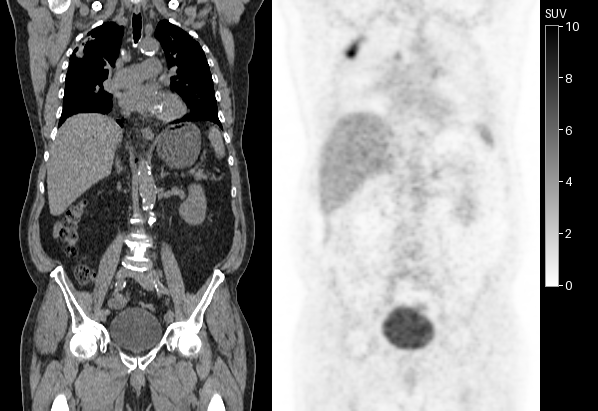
PET/CT with FDG, coronal reformat; CT on the left, PET in inverted gray scale on the right.
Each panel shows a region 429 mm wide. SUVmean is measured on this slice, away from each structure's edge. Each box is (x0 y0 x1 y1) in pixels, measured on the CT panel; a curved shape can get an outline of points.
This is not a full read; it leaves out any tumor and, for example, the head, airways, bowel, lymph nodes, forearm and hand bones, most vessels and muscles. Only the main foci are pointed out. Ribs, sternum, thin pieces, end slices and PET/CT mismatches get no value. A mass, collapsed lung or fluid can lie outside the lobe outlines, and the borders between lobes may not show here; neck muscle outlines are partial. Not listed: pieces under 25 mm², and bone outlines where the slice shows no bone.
The plane lies in the middle of the trunk.
[{"structure": "left adrenal", "location": "(160 167 167 177)"}, {"structure": "right adrenal", "location": "(115 156 121 172)"}, {"structure": "bladder", "location": "(110 308 161 350)", "uptake": "SUV up to 7.7 here"}, {"structure": "left kidney", "location": "(179 184 205 224)"}, {"structure": "liver", "location": "(46 114 121 215)", "uptake": "mean SUV 3.3"}, {"structure": "lower lobe of the left lung", "location": "(173 111 221 128)"}, {"structure": "lower lobe of the right lung", "location": "(59 101 111 125) and (117 120 121 127)", "uptake": "mean SUV 1.0, well below the liver"}, {"structure": "middle lobe of the right lung", "location": "(63 84 111 106)", "uptake": "mean SUV 1.1, well below the liver"}, {"structure": "upper lobe of the left lung", "location": "(154 21 216 112)", "uptake": "mean SUV 0.9, well below the liver"}, {"structure": "upper lobe of the right lung", "location": "(65 23 122 87)", "uptake": "mean SUV 0.9, well below the liver"}, {"structure": "pancreas", "location": "(194 171 207 179)"}, {"structure": "spleen", "location": "(208 128 224 157)", "uptake": "mean SUV 2.7, below the liver"}, {"structure": "stomach with its contents", "location": "(155 124 200 168)", "uptake": "mean SUV 0.8, well below the liver"}, {"structure": "heart muscle", "location": "(157 92 185 121)", "uptake": "mean SUV 1.9, below the liver"}, {"structure": "left atrium", "location": "(120 84 162 113)", "uptake": "mean SUV 2.4, below the liver"}, {"structure": "left ventricle", "location": "(158 98 171 113)"}, {"structure": "aorta", "location": "(137 158 155 209) and (139 39 157 52)", "uptake": "mean SUV 2.6, below the liver"}, {"structure": "left iliac artery", "location": "(148 268 167 294) and (168 310 173 314)", "uptake": "mean SUV 2.2, below the liver"}, {"structure": "right iliac artery", "location": "(114 280 124 292)"}, {"structure": "right external iliac artery", "location": "(104 310 108 312)"}, {"structure": "left iliac vein", "location": "(128 270 153 290)", "uptake": "mean SUV 2.2, below the liver"}, {"structure": "left external iliac vein", "location": "(164 312 172 322)"}, {"structure": "right common iliac vein", "location": "(116 266 127 279)", "uptake": "mean SUV 2.3, below the liver"}, {"structure": "right iliac vein", "location": "(100 310 106 322)"}, {"structure": "IVC", "location": "(123 113 129 115)"}, {"structure": "portal or splenic vein", "location": "(188 167 194 174)"}, {"structure": "pulmonary artery", "location": "(113 58 161 87)", "uptake": "mean SUV 2.2, below the liver"}, {"structure": "left gluteus medius", "location": "(219 287 233 327)", "uptake": "mean SUV 0.9"}, {"structure": "right gluteus medius", "location": "(35 285 56 339)", "uptake": "mean SUV 0.8"}, {"structure": "left gluteus minimus", "location": "(206 291 222 335)", "uptake": "mean SUV 0.9"}, {"structure": "right gluteus minimus", "location": "(56 285 67 331)", "uptake": "mean SUV 1.1"}, {"structure": "left iliopsoas muscle", "location": "outline 164,248 170,251 176,263 183,292 186,295 197,291 211,274 205,294 200,298 187,318 183,320 175,318 174,302 165,279 162,256 and (198 343 211 376)", "uptake": "mean SUV 1.0"}, {"structure": "right iliopsoas muscle", "location": "outline 115,238 119,238 117,264 101,300 99,318 98,320 90,320 71,294 67,280 79,291 91,293 104,253 and (64 360 75 378)", "uptake": "mean SUV 1.0"}, {"structure": "left pelvic bone", "location": "outline 216,268 223,274 223,279 213,289 213,294 202,312 199,329 185,333 176,346 170,350 166,346 160,346 144,369 140,369 139,358 147,355 151,349 158,346 167,327 171,323 187,321 190,318 201,298 206,294", "uptake": "mean SUV 1.4"}, {"structure": "right iliac bone and acetabulum", "location": "outline 57,266 60,266 70,294 81,311 90,321 95,321 105,328 109,340 105,352 100,350 100,345 97,341 93,341 88,335 76,335 71,329 73,321 71,320 71,312 63,291 54,276 50,275", "uptake": "mean SUV 1.4"}, {"structure": "right pubis", "location": "(120 353 135 371)", "uptake": "mean SUV 1.6"}, {"structure": "left clavicle", "location": "(168 0 177 8)"}, {"structure": "right clavicle", "location": "(92 2 100 10)"}, {"structure": "left femur", "location": "(178 334 200 356) and (207 392 224 410)", "uptake": "mean SUV 0.9"}, {"structure": "right femur", "location": "(70 332 96 357) and (51 394 67 410)", "uptake": "mean SUV 0.9"}, {"structure": "right humerus", "location": "(47 0 69 12)", "uptake": "mean SUV 1.1"}, {"structure": "vertebrae (parts of three levels)", "location": "(132 235 144 237) and (126 242 149 260) and (141 266 145 269)"}, {"structure": "right ribs", "location": "(92 21 101 27) and (76 34 81 40) and (67 49 70 55) and (62 62 67 68) and (59 75 64 82) and (59 88 63 98) and (57 107 61 117) and (51 128 56 140) and (45 150 47 160) and (40 182 42 192)"}, {"structure": "left ribs", "location": "(169 19 178 25) and (189 32 197 37) and (202 45 208 52) and (208 60 211 65) and (212 75 216 83) and (215 92 219 100) and (218 111 223 121) and (224 133 229 142) and (228 156 232 164) and (231 188 235 196)"}]
There is a focus of increased uptake in the chest, right of the midline, next to the upper lobe of the right lung (peak above the display maximum of SUV 10), at (73 41 85 57).